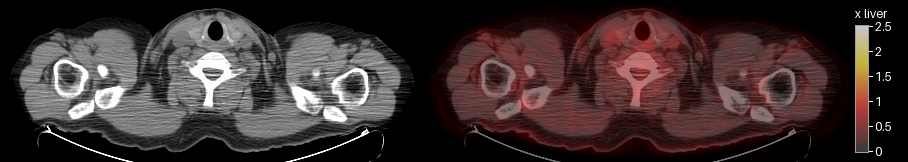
[18F]FDG PET/CT, axial view; CT on the left, PET fused with CT on the right.
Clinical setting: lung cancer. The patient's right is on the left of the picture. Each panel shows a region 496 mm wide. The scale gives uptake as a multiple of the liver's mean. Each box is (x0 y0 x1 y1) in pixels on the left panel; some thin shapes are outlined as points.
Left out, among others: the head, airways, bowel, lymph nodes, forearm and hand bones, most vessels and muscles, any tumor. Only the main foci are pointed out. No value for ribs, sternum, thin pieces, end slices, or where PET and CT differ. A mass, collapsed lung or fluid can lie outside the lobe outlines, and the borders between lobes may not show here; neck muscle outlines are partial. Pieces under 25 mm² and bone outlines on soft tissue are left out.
The slice passes through the lower neck.
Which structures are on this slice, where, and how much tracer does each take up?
Left thyroid lobe: (231 29 240 43). Right thyroid lobe at (190 28 200 45). The left deep back muscles (part) are at (216 83 238 108), mean uptake 0.4 times the liver's. The right deep back muscles (part) are at (178 79 201 104), mean uptake 0.3 times the liver's. Left clavicle, (290 84 319 111), mean uptake 0.1 times the liver's. Right clavicle, (95 86 124 107), mean uptake 0.3 times the liver's. The left humerus is at (332 68 368 107), mean uptake 0.1 times the liver's. Right humerus, (54 59 88 97), mean uptake 0.2 times the liver's. Left scapula at (324 105 345 121) and (313 70 318 75). The right scapula is at (69 100 93 118) and (98 66 107 76). Cervical vertebra: outline 210,52 221,54 230,64 229,69 243,68 244,71 215,86 211,94 212,104 205,105 204,83 182,61 194,62.